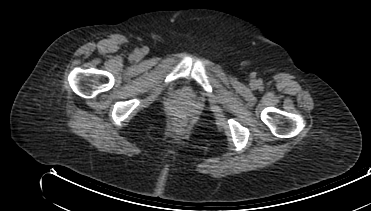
CT, axial slice, soft-tissue window.
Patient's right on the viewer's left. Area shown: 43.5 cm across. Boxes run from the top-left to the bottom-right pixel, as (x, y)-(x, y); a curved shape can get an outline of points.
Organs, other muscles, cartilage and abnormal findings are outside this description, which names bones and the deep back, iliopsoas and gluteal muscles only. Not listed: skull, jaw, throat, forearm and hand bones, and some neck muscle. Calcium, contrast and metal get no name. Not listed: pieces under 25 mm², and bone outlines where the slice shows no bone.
Pelvis.
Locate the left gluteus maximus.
At (199, 145)-(289, 176).
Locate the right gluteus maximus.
At (67, 104)-(136, 154).
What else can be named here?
Left ischium: (228, 119)-(249, 150)
Right pubic bone: (165, 57)-(191, 82)
Right femur: (68, 68)-(114, 98)
Left femur: (261, 106)-(303, 137)
Right ischium: (112, 99)-(138, 124)
Left pubic bone: (191, 60)-(211, 95)
Left iliopsoas: (263, 92)-(277, 105)
Right iliopsoas: (106, 55)-(123, 72)